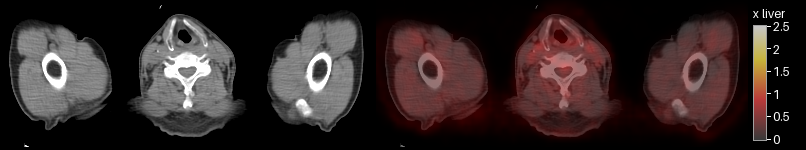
FDG PET/CT, transverse slice; left: CT; right: fused PET/CT.
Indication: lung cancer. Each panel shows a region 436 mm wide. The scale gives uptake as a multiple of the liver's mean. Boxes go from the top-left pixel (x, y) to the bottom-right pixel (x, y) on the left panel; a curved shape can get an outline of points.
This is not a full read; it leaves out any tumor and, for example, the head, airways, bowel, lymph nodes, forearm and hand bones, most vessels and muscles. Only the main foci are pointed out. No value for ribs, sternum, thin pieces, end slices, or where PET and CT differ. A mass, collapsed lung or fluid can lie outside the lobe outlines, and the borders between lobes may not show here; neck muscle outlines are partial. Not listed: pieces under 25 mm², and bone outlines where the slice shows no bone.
Middle of the neck.
| Structure | Location | Uptake |
|---|---|---|
| left humerus | (307, 51) to (331, 90) | mean uptake 0.2 times the liver's |
| right humerus | (42, 52) to (65, 87) | mean uptake 0.2 times the liver's |
| left scapula | (298, 100) to (306, 107) | - |
| cervical vertebrae (parts of two levels) | (164, 54) to (210, 96) and (184, 98) to (191, 107) | mean uptake 0.4 times the liver's |